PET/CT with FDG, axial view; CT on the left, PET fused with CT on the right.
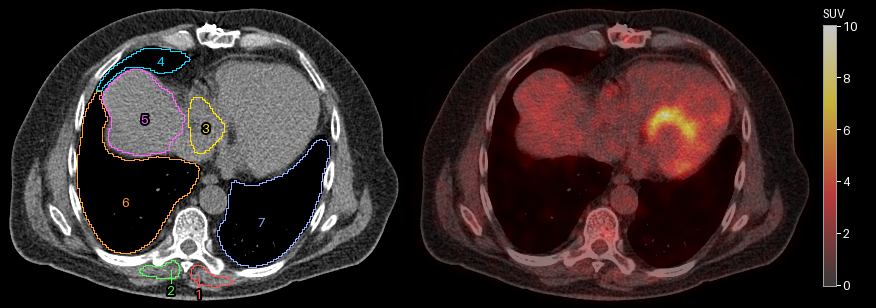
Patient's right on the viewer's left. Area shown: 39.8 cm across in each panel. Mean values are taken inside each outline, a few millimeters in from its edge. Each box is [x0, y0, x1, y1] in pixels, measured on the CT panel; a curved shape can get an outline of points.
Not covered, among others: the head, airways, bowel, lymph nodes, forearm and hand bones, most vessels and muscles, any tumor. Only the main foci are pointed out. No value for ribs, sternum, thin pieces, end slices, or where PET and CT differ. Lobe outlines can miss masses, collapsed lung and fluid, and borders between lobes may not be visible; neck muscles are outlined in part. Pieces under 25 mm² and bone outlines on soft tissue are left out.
Lower chest and upper abdomen.
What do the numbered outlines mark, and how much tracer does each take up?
1: left deep back muscles, SUVmean 1.3
2: right deep back muscles, SUVmean 1.1
3: right atrium, SUVmean 1.6
4: right middle lobe, SUVmean 0.5
5: liver, SUVmean 2.3
6: right lower lobe, SUVmean 0.6
7: left lower lobe, SUVmean 0.6
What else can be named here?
Myocardium: outline 299,79 310,86 318,99 315,130 292,161 273,172 257,175 246,167 246,163 269,162 286,149 310,115 310,100 298,90 280,96 242,131 235,144 234,122 270,89; SUVmean 3.9
Left atrium: [222, 149, 242, 167]
Left ventricle: [236, 91, 310, 164]; SUVmean 3.4
Right ventricle: [208, 63, 298, 122]; SUVmean 1.7
Aorta: [199, 185, 227, 213]; SUVmean 1.7
Inferior vena cava: [170, 133, 210, 161]; SUVmean 1.6
Left scapula: [322, 215, 336, 230]
Right scapula: [50, 206, 70, 234]
Sternum: [197, 27, 235, 47]
Vertebrae (parts of two levels): outline 186,208 196,208 205,217 207,238 204,249 218,263 218,273 211,272 201,259 190,256 197,250 196,242 190,238 179,243 185,256 182,258 173,256 159,265 153,262 160,251 174,244 176,217 and [182, 262, 192, 270]; SUVmean 2.2
Right ribs: [96, 53, 121, 79] and [76, 96, 84, 130] and [69, 148, 76, 175] and [69, 186, 79, 221] and outline 160,247 161,251 152,259 130,265 106,261 97,252 99,250 111,256 135,257 149,254
Left ribs: [302, 57, 324, 90] and [331, 111, 338, 141] and [323, 162, 332, 190] and [311, 205, 322, 232] and [207, 241, 210, 251] and [211, 255, 224, 269] and [235, 262, 281, 276]